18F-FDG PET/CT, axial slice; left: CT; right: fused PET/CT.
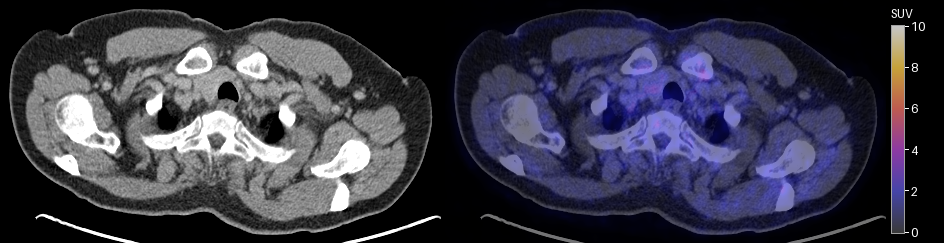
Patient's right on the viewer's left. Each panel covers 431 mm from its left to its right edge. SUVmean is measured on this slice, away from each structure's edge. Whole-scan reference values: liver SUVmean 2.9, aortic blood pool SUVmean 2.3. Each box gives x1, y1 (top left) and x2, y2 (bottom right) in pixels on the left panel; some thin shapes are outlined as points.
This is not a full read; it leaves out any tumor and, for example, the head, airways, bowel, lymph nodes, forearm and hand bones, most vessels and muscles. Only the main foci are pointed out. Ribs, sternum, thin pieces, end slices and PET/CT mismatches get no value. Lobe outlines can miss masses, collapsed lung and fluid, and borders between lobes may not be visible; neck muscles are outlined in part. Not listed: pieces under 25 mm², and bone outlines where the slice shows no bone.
The slice passes through the thoracic inlet.
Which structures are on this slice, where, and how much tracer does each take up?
| Structure | Location | Uptake |
|---|---|---|
| left upper lobe | x1=269 y1=120 x2=280 y2=140 | - |
| right upper lobe | x1=160 y1=110 x2=173 y2=126 | - |
| left thyroid lobe | x1=217 y1=68 x2=243 y2=91 | - |
| right thyroid lobe | x1=197 y1=71 x2=216 y2=102 | SUVmean 2.2, below the liver |
| left deep back muscles | x1=220 y1=157 x2=249 y2=183 | SUVmean 1.1 |
| right deep back muscles | x1=178 y1=152 x2=206 y2=177 | SUVmean 1.3 |
| left clavicle | x1=237 y1=51 x2=268 y2=78 | SUVmean 2.0 |
| right clavicle | x1=175 y1=47 x2=211 y2=73 | SUVmean 1.6 |
| left humerus | x1=350 y1=139 x2=370 y2=167 | - |
| right humerus | x1=56 y1=94 x2=94 y2=139 | SUVmean 0.6 |
| left scapula | x1=312 y1=141 x2=362 y2=210 | SUVmean 1.4 |
| right scapula | x1=73 y1=122 x2=119 y2=152 and x1=54 y1=155 x2=78 y2=174 | SUVmean 0.9 |
| vertebrae (parts of two levels) | x1=203 y1=112 x2=236 y2=126 and x1=178 y1=129 x2=211 y2=151 and x1=221 y1=130 x2=253 y2=160 | SUVmean 1.7 |
| right ribs | x1=146 y1=95 x2=160 y2=114 and x1=143 y1=122 x2=197 y2=148 | - |
| left ribs | x1=280 y1=107 x2=294 y2=126 and outline 241,130 266,146 293,152 279,162 263,160 241,138 | - |